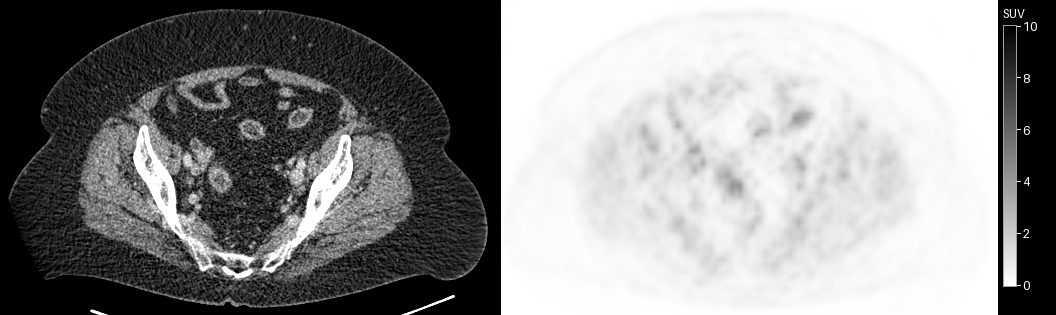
FDG PET/CT, transverse slice; left: CT; right: PET, darker meaning more uptake.
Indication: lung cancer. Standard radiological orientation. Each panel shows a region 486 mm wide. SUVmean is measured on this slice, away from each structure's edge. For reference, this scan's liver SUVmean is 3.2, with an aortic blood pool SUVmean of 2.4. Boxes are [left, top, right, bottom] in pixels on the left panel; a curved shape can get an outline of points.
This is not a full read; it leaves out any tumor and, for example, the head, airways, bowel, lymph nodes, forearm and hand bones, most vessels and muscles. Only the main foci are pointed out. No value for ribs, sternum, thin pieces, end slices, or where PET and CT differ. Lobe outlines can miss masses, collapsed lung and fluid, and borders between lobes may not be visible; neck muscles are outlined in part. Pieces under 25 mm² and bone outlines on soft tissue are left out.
The slice passes through the pelvis.
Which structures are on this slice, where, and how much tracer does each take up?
The left iliac artery is at [297, 155, 305, 168]. Right iliac artery: [183, 152, 191, 165]. The left iliac vein is at [291, 166, 303, 183]. Right iliac vein: [189, 163, 199, 174]. The left gluteus maximus is at outline 395,212 399,217 396,225 384,236 332,257 313,270 284,276 283,268 328,238 369,218, mean SUV 0.9. Right gluteus maximus outline 83,195 113,206 127,217 159,232 187,255 191,267 177,267 92,227 81,210: mean SUV 0.8. The left gluteus medius is at [328, 144, 407, 228], mean SUV 1.2. Right gluteus medius, [83, 129, 156, 217], mean SUV 1.2. Left gluteus minimus, [338, 140, 373, 199], mean SUV 1.2. Right gluteus minimus [120, 128, 148, 196]: mean SUV 1.1. Left iliopsoas muscle, outline 346,121 353,121 356,128 340,137 327,165 319,173 312,174 308,170 309,155, mean SUV 1.0. Right iliopsoas muscle outline 138,112 150,118 179,149 179,163 173,171 166,170 155,153 146,126 135,117: mean SUV 1.1. Left iliac bone, outline 343,135 350,137 350,179 333,198 313,230 291,247 308,208 312,183 334,159, mean SUV 1.5. Right iliac bone, outline 141,126 145,126 154,154 173,181 174,208 179,214 185,239 172,230 135,165 134,154, mean SUV 1.3. Sacrum outline 189,237 196,238 204,249 211,252 253,257 251,273 242,277 226,273 221,268 223,257 217,253 208,255 213,267 201,270 189,245 and [261, 241, 290, 271]: mean SUV 1.0.